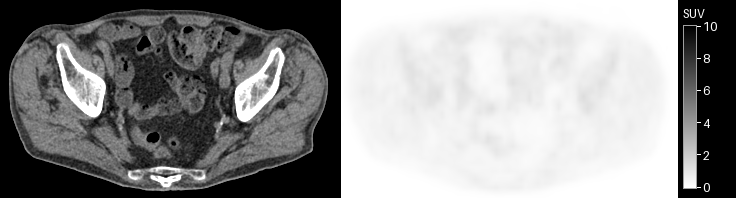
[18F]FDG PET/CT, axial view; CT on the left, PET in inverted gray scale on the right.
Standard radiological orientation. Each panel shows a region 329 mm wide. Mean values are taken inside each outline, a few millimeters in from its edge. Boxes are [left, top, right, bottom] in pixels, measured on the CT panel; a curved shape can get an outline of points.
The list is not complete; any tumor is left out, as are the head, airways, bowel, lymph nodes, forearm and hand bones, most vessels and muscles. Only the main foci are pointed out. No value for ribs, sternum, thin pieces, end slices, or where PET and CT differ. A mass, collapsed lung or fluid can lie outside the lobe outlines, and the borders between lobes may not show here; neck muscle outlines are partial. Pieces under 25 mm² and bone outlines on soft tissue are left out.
Pelvic level.
| Structure | Location | Uptake |
|---|---|---|
| left iliac artery | [222, 52, 233, 67] | - |
| right external iliac artery | [96, 41, 109, 52] | - |
| left external iliac vein | [219, 67, 229, 87] | - |
| right iliac vein | [105, 53, 113, 75] | - |
| left gluteus maximus | outline 294,124 301,124 303,130 303,141 298,148 256,158 214,174 216,165 245,142 273,135 | SUVmean about 0.5 |
| right gluteus maximus | outline 23,115 86,138 115,156 126,172 124,175 114,174 90,161 40,148 28,134 | SUVmean about 0.5 |
| left gluteus medius | outline 305,59 310,59 320,73 320,97 312,111 298,123 264,134 253,134 253,128 265,116 301,91 | SUVmean about 0.6 |
| right gluteus medius | [16, 55, 58, 121] and [71, 124, 81, 131] | SUVmean about 0.6 |
| left gluteus minimus | outline 293,53 303,56 295,89 269,112 261,114 262,108 284,83 285,65 | SUVmean about 0.6 |
| right gluteus minimus | outline 40,48 49,52 56,81 78,111 60,106 48,92 37,69 | SUVmean about 0.5 |
| left iliopsoas | outline 274,38 280,38 281,43 270,50 261,67 244,80 237,80 233,72 234,62 255,56 | SUVmean about 0.6 |
| right iliopsoas | outline 57,33 69,38 85,52 99,56 103,61 103,72 97,75 85,69 66,44 54,40 | SUVmean about 0.7 |
| left ilium | [234, 48, 283, 120] | SUVmean about 0.9 |
| right ilium | [57, 44, 104, 117] | SUVmean about 1.0 |
| sacrum | [148, 167, 204, 186] and [128, 170, 144, 178] | SUVmean about 0.4 |